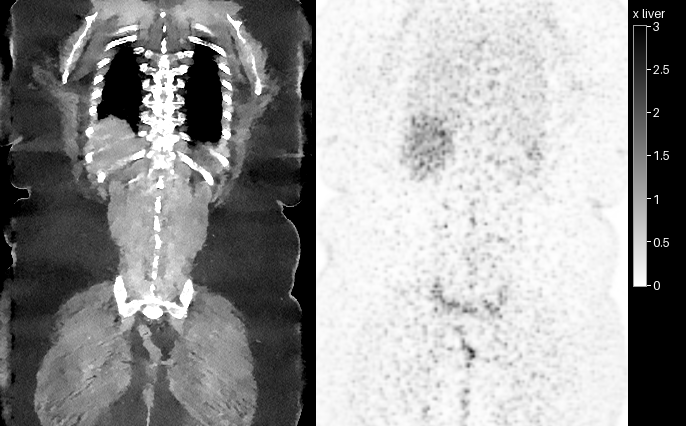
[18F]FDG PET/CT, coronal view; CT on the left, PET in inverted gray scale on the right.
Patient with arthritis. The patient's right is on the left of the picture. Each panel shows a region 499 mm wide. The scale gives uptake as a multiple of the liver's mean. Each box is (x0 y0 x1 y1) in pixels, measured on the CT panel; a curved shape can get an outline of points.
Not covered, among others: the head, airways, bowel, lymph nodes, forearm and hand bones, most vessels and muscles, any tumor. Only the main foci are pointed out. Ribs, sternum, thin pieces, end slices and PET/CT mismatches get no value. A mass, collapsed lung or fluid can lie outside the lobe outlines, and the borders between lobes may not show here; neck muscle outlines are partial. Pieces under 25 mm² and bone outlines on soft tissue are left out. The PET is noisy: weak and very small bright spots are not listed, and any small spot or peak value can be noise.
The plane lies in the back part of the trunk.
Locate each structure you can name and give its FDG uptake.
Structures:
- Liver: (103 117 120 140) and (108 145 129 160); here 1.0 times the whole liver's mean
- Left lower lobe: (185 62 221 140); mean uptake 0.4 times the liver's
- Right lower lobe: (97 47 140 126); mean uptake 0.4 times the liver's
- Left upper lobe: (194 42 218 71)
- Left deep back muscles: (155 161 206 299) and (166 10 185 58) and (172 61 176 63); mean uptake 0.2 times the liver's
- Right deep back muscles: (110 176 156 299) and (141 12 161 64) and (136 160 152 174); mean uptake 0.2 times the liver's
- Left gluteus maximus: (169 291 252 425); mean uptake 0.2 times the liver's
- Right gluteus maximus: (40 281 126 425); mean uptake 0.2 times the liver's
- Left ilium: (180 279 193 311); mean uptake 0.7 times the liver's
- Right ilium: (113 275 125 310); mean uptake 0.9 times the liver's
- Sacrum: outline 151,285 153,286 151,293 154,297 161,301 174,302 175,305 182,307 182,315 175,316 171,314 165,304 159,304 153,300 140,304 139,308 129,315 122,315 123,304 132,300 140,301 151,295 151,290 149,289 and (143 306 162 318); mean uptake 1.0 times the liver's
- Left scapula: outline 229,16 234,20 239,20 239,33 254,55 254,66 261,84 259,93 255,91 257,77 252,69 252,59 249,56 249,51 243,40 239,38 236,27 231,23
- Right scapula: outline 93,12 95,12 95,15 73,52 72,60 63,81 65,62 79,35 84,30 86,16
- Vertebrae (parts of 17 levels): (161 11 165 15) and (163 25 165 30) and (161 39 165 44) and (161 45 165 51) and (145 50 151 56) and (175 51 182 56) and (158 55 168 66) and (145 66 181 81) and (146 81 176 98) and (146 97 179 114) and (144 116 181 131) and (154 132 179 149) and (146 134 153 139) and (146 151 153 156) and (168 151 174 159) and (154 155 165 166) and (147 167 151 176) and (170 170 174 176) and (156 175 163 188) and (154 196 160 210) and (154 215 159 229) and (155 234 160 246) and (152 256 157 266) and (152 272 154 276); mean uptake 0.5 times the liver's
- Right ribs: (119 25 135 31) and outline 130,35 135,36 135,39 122,41 121,43 112,45 105,50 108,44 113,40 118,40 122,37 and (134 47 142 53) and (98 59 107 68) and (140 64 146 71) and (94 75 102 84) and (143 80 148 88) and (92 90 100 98) and (143 94 149 104) and (90 106 95 115) and (141 112 146 123) and (85 127 92 136) and (138 131 145 135) and (132 150 144 159) and (85 152 92 161) and (98 172 104 181) and (129 180 133 183)
- Left ribs: (196 24 208 31) and outline 190,36 195,36 197,39 199,39 203,41 206,45 207,44 213,44 218,47 220,47 220,48 222,49 224,52 224,54 223,55 222,54 220,54 217,50 214,50 212,47 209,45 206,45 205,44 202,44 201,43 196,43 195,41 190,40 and (183 50 192 56) and (218 64 228 73) and (179 65 187 74) and (221 80 231 89) and (177 80 183 88) and (223 95 229 103) and (176 95 182 104) and (223 111 229 119) and (178 114 182 121) and (222 130 229 139) and (180 132 189 140) and (218 154 227 165) and outline 179,154 184,154 189,157 195,162 197,167 201,167 208,172 211,176 212,183 207,183 200,171 186,164 186,162 180,158